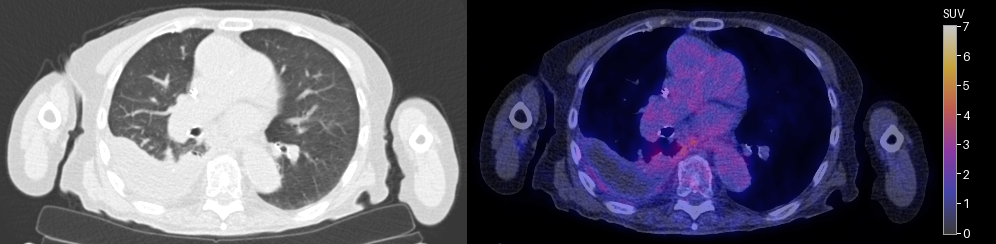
FDG PET/CT, axial view (lung window); CT on the left, PET fused with CT on the right.
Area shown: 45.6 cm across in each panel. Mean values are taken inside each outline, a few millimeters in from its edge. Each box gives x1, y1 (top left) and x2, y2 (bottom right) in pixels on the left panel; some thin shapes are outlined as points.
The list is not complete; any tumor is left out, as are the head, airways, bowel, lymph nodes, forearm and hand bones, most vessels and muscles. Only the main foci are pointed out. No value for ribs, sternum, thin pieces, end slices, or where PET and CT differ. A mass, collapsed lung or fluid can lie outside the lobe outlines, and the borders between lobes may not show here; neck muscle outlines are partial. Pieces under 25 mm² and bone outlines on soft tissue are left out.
Chest.
Lower lobe of the left lung, x1=259 y1=134 x2=353 y2=210, mean SUV 0.5. Lower lobe of the right lung: x1=135 y1=134 x2=208 y2=162. Upper lobe of the left lung x1=240 y1=27 x2=359 y2=151: mean SUV 0.5. Upper lobe of the right lung, x1=108 y1=27 x2=213 y2=143, mean SUV 0.5. Left atrium: x1=228 y1=107 x2=253 y2=128. Aorta, x1=197 y1=37 x2=238 y2=77 and x1=243 y1=143 x2=279 y2=191, mean SUV 1.9. The pulmonary artery is at outline 249,52 262,55 270,64 270,76 258,93 232,97 201,122 183,126 183,115 192,104 214,84 227,78, mean SUV 2.0. The left paraspinal muscles are at x1=229 y1=214 x2=271 y2=228, mean SUV 1.1. Right paraspinal muscles, x1=179 y1=212 x2=218 y2=228, mean SUV 1.2. Left humerus x1=409 y1=125 x2=431 y2=152: mean SUV 0.6. Right humerus, x1=39 y1=102 x2=60 y2=129, mean SUV 0.5. The sternum is at x1=220 y1=18 x2=252 y2=30. The vertebra is at x1=206 y1=158 x2=241 y2=197 and x1=203 y1=201 x2=242 y2=217, mean SUV 1.8. Right ribs at x1=146 y1=24 x2=173 y2=40 and x1=108 y1=66 x2=121 y2=88 and x1=98 y1=109 x2=105 y2=128 and x1=100 y1=141 x2=108 y2=163 and x1=108 y1=172 x2=124 y2=196 and x1=135 y1=203 x2=164 y2=213. Left ribs at x1=300 y1=30 x2=313 y2=37 and x1=336 y1=50 x2=348 y2=68 and x1=357 y1=90 x2=364 y2=108 and x1=359 y1=127 x2=367 y2=145 and x1=343 y1=161 x2=355 y2=185 and x1=295 y1=203 x2=327 y2=219.
There is a focus of increased uptake in the chest, near the midline, next to the lower lobe of the right lung (SUV up to 3.6 here), at x1=206 y1=141 x2=225 y2=157.